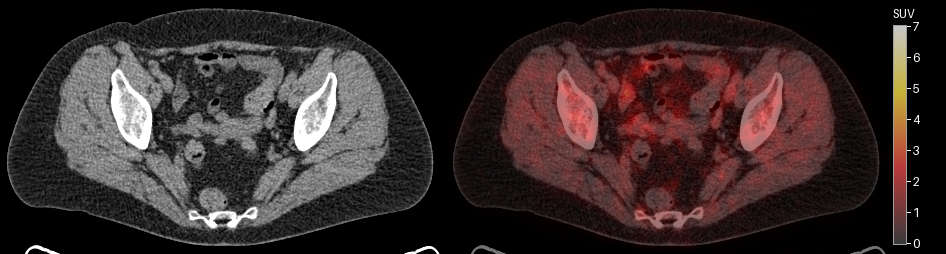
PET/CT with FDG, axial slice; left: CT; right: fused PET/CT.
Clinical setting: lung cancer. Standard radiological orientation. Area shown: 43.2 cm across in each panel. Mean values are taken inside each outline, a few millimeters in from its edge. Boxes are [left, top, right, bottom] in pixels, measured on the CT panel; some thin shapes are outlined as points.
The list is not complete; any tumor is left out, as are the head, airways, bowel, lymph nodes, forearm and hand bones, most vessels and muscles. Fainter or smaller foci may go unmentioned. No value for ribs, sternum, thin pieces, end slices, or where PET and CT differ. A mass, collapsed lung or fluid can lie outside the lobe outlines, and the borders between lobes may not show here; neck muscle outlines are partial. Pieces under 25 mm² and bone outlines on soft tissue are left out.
Pelvis.
Anatomy and uptake:
- Left external iliac artery: [287, 70, 296, 81]
- Right external iliac artery: [152, 66, 161, 76]
- Left external iliac vein: [278, 80, 288, 100]
- Right external iliac vein: [161, 74, 172, 92]
- Left gluteus maximus: outline 355,151 375,151 378,154 371,172 319,193 277,218 264,216 264,208 304,171; SUVmean 0.8
- Right gluteus maximus: outline 61,131 157,180 174,197 188,219 176,221 148,201 76,169 59,144; SUVmean 0.8
- Left gluteus medius: [312, 62, 385, 159]; SUVmean 1.1
- Right gluteus medius: [59, 57, 101, 142]; SUVmean 1.1
- Left gluteus minimus: [326, 71, 354, 139]; SUVmean 1.1
- Right gluteus minimus: [87, 59, 118, 135]; SUVmean 1.0
- Left iliopsoas: [287, 51, 331, 104]; SUVmean 1.0
- Right iliopsoas: [121, 51, 160, 102]; SUVmean 0.9
- Left ilium: [295, 73, 337, 150]; SUVmean 1.6
- Right ilium: [112, 70, 151, 149]; SUVmean 1.8
- Sacrum: [189, 207, 257, 227]